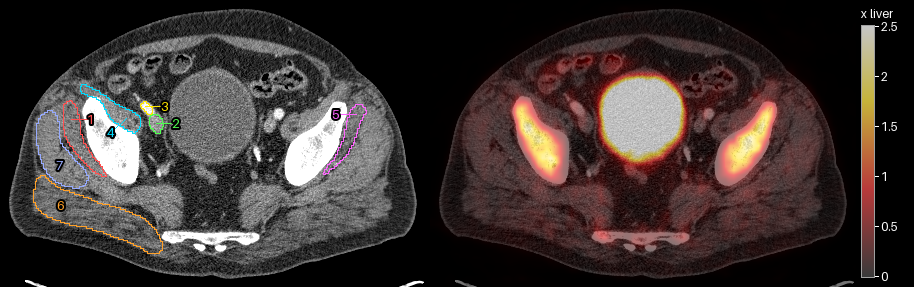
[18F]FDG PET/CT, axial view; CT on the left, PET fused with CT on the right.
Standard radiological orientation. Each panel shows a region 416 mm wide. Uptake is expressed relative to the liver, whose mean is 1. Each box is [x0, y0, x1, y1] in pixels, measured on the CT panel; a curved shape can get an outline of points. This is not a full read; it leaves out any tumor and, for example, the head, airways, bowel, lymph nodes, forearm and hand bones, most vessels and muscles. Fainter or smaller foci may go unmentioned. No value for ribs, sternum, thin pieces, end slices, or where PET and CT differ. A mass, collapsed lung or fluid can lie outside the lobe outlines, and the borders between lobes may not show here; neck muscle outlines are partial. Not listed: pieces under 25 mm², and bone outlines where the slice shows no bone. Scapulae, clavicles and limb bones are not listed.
The slice passes through the pelvis.
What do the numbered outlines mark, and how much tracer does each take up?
1: right gluteus minimus, mean uptake 0.1 times the liver's
2: right iliac vein
3: right iliac artery
4: right iliopsoas, mean uptake 0.2 times the liver's
5: left gluteus minimus, mean uptake 0.2 times the liver's
6: right gluteus maximus, mean uptake 0.2 times the liver's
7: right gluteus medius, mean uptake 0.2 times the liver's
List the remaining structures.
Left iliac artery: [273, 109, 283, 119]
Left iliac vein: [264, 117, 276, 131]
Left gluteus maximus: [258, 192, 386, 256]; mean uptake 0.2 times the liver's
Left gluteus medius: [304, 109, 388, 200]; mean uptake 0.2 times the liver's
Left iliopsoas: outline 338,84 345,86 345,94 335,100 314,125 294,137 283,133 281,124 284,118 313,106; mean uptake 0.3 times the liver's
Left hip bone: [284, 101, 346, 185]; mean uptake 1.4 times the liver's
Right hip bone: [83, 97, 139, 183]; mean uptake 1.4 times the liver's
Sacrum: [163, 231, 259, 251]; mean uptake 0.4 times the liver's
There is also increased uptake at [172, 78, 251, 158] (peak above 2.5 times the liver's mean, the top of the scale).